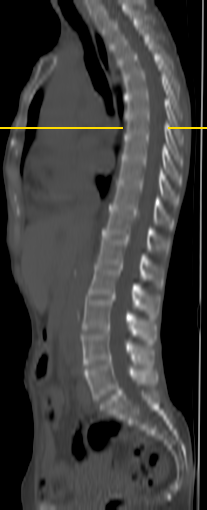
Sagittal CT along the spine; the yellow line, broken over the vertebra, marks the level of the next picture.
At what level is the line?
The line runs through the body of T8.
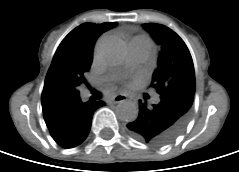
CT, axial slice, soft-tissue window.
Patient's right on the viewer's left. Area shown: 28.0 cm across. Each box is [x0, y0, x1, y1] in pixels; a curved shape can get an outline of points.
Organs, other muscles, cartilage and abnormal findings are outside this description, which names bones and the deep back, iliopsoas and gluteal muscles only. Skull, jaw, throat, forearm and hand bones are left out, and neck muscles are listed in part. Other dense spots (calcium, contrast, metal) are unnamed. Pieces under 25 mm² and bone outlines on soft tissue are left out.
Structures:
- Part of T7: [106, 145, 111, 152]
- T8: [85, 109, 129, 152]
- Left rib 3: [170, 23, 197, 70]
- Left rib 4: [194, 92, 198, 110]
- Left rib 5: [187, 118, 194, 131]
- Left rib 6: [176, 133, 184, 144]
- Left rib 7: [158, 144, 172, 153]
- Left rib 8: [129, 139, 149, 148]
- Right rib 3: [51, 22, 77, 56]
- Right rib 4: [39, 82, 42, 93]
- Right rib 5: [37, 104, 41, 114]
- Right rib 6: [40, 120, 46, 131]
- Right rib 7: [48, 137, 56, 148]
- Right rib 8: [63, 144, 84, 153]
- Sternum: [108, 13, 137, 21]
- Left scapula: [183, 106, 215, 147]
- Right scapula: [20, 105, 48, 147]
- Left paraspinal muscles: [113, 146, 140, 159]
- Right paraspinal muscles: [85, 147, 105, 160]